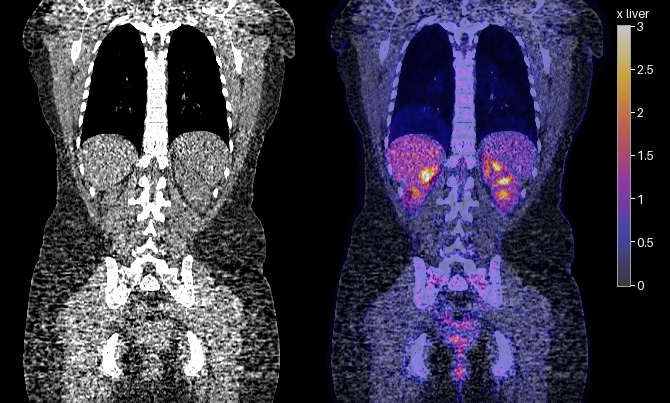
[18F]FDG PET/CT, coronal view; left: CT; right: fused PET/CT.
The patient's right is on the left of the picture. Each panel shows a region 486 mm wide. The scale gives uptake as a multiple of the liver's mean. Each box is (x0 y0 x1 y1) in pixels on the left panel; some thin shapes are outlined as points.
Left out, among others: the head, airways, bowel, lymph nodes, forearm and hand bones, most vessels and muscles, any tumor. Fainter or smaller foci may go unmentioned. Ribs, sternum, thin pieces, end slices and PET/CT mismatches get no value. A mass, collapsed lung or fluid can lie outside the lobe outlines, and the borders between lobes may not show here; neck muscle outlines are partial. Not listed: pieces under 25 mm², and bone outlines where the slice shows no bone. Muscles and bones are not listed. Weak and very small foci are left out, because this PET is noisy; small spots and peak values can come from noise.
The plane lies in the back part of the trunk.
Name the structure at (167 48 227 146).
Left lower lobe, mean uptake 0.3 times the liver's.
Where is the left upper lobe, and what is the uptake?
At (168 26 217 74); mean uptake 0.2 times the liver's.
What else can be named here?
Left kidney: (174 167 209 213); mean uptake 1.5 times the liver's
Liver: (81 135 136 191); here 1.2 times the whole liver's mean away from the focus
Right lower lobe: (79 57 145 153); mean uptake 0.4 times the liver's
Right kidney: (101 189 118 207)
Spleen: (172 132 227 187); mean uptake 0.9 times the liver's
Right upper lobe: (91 25 143 78); mean uptake 0.2 times the liver's
Increased uptake in or close to the left kidney lies at (184 163 192 170), (189 177 202 184) and (190 191 198 197); brightest of these: peak above 3 times the liver's mean, the top of the scale. On PET there is increased uptake at (104 189 109 194), in or next to the right kidney (peak uptake 2.4 times the liver's mean).
A focus of increased uptake lies over the liver, at (112 169 125 184); peak above 3 times the liver's mean, the top of the scale.